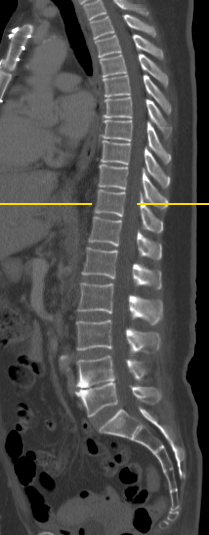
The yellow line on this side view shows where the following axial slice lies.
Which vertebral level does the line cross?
The slice is at T11.
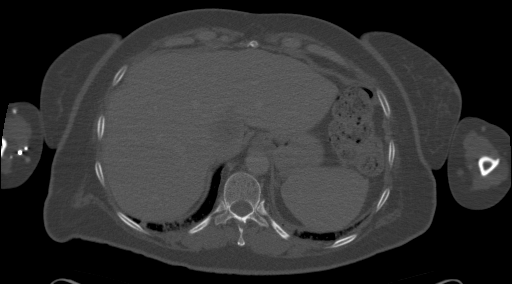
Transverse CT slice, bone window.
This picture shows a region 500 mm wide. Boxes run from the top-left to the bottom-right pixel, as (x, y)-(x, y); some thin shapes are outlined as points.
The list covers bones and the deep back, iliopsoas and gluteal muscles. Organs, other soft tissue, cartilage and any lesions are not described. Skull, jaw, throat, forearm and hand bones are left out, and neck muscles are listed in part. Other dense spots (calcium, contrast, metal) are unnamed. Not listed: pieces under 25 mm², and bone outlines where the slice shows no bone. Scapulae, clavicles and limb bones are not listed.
| Structure | Location |
|---|---|
| part of T10 | (238, 229)-(243, 245) |
| T11 vertebra | (214, 172)-(268, 226) |
| left 7th rib | (377, 89)-(390, 115) |
| left 8th rib | (389, 140)-(394, 165) |
| left 9th rib | (377, 187)-(390, 209) |
| left 10th rib | (329, 235)-(356, 246) |
| left 11th rib | (269, 220)-(288, 239) and (260, 202)-(266, 214) |
| right 7th rib | (114, 66)-(126, 85) |
| right 8th rib | (98, 115)-(103, 137) |
| right 9th rib | (95, 161)-(103, 185) |
| right 10th rib | (117, 212)-(146, 232) |
| right 11th rib | (189, 217)-(210, 233) and (216, 202)-(223, 212) |
| left deep back muscles | (246, 226)-(296, 254) |
| right deep back muscles | (186, 224)-(236, 246) |